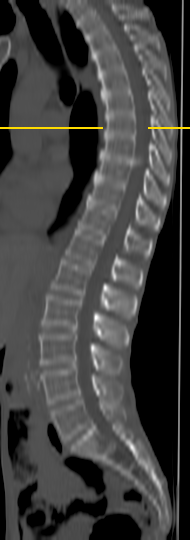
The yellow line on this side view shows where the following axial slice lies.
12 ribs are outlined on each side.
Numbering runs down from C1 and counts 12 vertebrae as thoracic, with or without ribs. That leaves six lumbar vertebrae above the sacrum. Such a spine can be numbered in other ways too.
Level: T8.
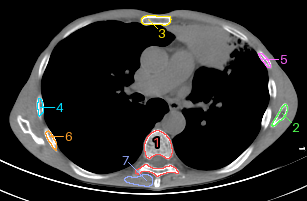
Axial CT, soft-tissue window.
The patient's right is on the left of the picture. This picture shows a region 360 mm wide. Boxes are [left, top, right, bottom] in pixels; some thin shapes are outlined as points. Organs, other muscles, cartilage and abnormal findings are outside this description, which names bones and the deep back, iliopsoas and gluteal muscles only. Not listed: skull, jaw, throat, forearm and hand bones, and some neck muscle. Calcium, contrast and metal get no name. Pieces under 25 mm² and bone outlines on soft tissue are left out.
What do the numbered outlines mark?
1: T8 vertebra
2: left scapula
3: sternum
4: right 6th rib
5: left 5th rib
6: right 7th rib
7: right deep back muscles
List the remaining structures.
Part of T7: [155, 177, 159, 185]
Left 4th rib: [226, 28, 246, 39]
Left 6th rib: [268, 81, 275, 97]
Left 7th rib: [261, 109, 270, 127]
Left 8th rib: outline 249,147 251,148 250,152 238,166 228,171 219,172 237,159
Right 4th rib: [65, 23, 85, 36]
Right 5th rib: [39, 57, 48, 75]
Right 8th rib: [74, 166, 104, 177]
Right scapula: [17, 117, 43, 143]
Left deep back muscles: [161, 175, 196, 186]